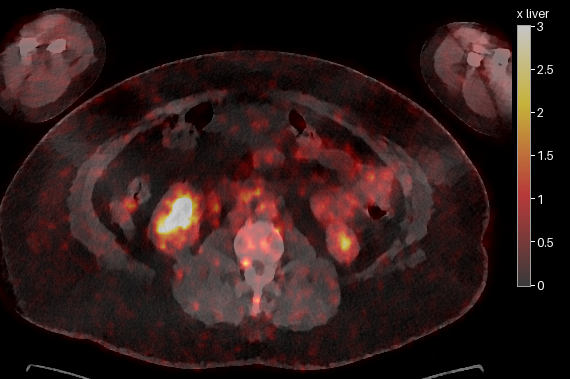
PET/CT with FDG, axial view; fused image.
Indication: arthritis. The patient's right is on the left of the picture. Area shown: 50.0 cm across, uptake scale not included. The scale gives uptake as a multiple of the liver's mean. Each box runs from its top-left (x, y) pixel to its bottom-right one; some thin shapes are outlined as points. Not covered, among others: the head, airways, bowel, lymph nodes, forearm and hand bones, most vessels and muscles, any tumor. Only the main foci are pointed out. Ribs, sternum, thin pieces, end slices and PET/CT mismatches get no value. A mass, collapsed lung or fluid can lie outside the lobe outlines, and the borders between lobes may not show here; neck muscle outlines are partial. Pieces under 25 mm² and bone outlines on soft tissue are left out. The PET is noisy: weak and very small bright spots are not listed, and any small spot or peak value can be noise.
The slice passes through the abdomen.
| Structure | Location | Uptake |
|---|---|---|
| left kidney | (327, 223) to (358, 260) | - |
| right kidney | (149, 181) to (203, 251) | above 3 times the liver's mean, the top of the scale |
| liver | (111, 201) to (130, 228) | - |
| aorta | (255, 202) to (277, 220) | mean uptake 0.9 times the liver's |
| inferior vena cava | (230, 206) to (248, 219) | - |
| left deep back muscles | (264, 278) to (336, 326) | mean uptake 0.2 times the liver's |
| right deep back muscles | (180, 279) to (251, 321) | mean uptake 0.2 times the liver's |
| left psoas | (284, 230) to (313, 269) | mean uptake 0.1 times the liver's |
| right psoas | (200, 227) to (233, 271) | mean uptake 0.2 times the liver's |
| vertebra | (233, 226) to (283, 314) | - |
Increased uptake in or close to the left kidney lies at (342, 238) to (348, 248); peak uptake 2.6 times the liver's mean. On PET there is increased uptake at (157, 196) to (194, 233), in or next to the right kidney (peak above 3 times the liver's mean, the top of the scale).